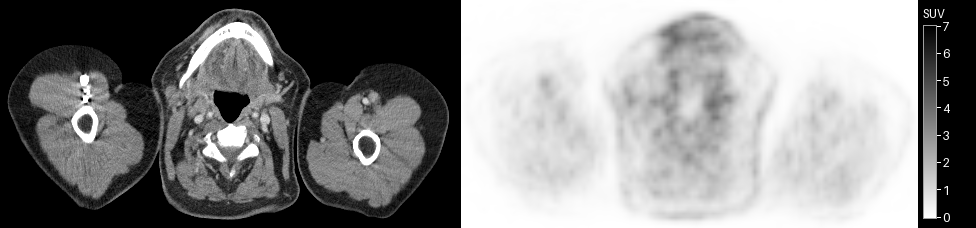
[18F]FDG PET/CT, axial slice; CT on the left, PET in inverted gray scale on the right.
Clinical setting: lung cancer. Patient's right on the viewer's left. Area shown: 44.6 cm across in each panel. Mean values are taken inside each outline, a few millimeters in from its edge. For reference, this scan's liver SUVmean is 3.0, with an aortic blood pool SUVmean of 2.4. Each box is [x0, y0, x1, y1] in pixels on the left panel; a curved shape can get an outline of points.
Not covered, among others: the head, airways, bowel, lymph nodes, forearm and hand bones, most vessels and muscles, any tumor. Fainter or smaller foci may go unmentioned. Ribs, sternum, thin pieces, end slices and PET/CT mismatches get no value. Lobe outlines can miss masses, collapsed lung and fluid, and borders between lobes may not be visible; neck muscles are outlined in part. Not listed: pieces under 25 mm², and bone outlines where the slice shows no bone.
Level of the upper cervical spine.
| Structure | Location | Uptake |
|---|---|---|
| left humerus | [353, 129, 380, 165] | SUVmean 1.1 |
| right humerus | [72, 102, 97, 142] | SUVmean 1.1 |
| cervical vertebrae (parts of two levels) | [219, 125, 244, 144] and [205, 133, 225, 161] and [248, 145, 258, 153] and [239, 148, 256, 159] | - |